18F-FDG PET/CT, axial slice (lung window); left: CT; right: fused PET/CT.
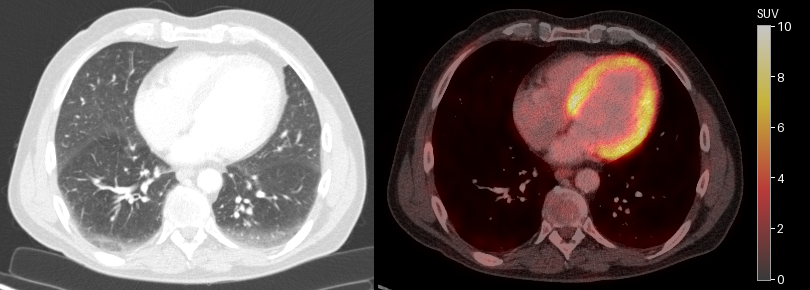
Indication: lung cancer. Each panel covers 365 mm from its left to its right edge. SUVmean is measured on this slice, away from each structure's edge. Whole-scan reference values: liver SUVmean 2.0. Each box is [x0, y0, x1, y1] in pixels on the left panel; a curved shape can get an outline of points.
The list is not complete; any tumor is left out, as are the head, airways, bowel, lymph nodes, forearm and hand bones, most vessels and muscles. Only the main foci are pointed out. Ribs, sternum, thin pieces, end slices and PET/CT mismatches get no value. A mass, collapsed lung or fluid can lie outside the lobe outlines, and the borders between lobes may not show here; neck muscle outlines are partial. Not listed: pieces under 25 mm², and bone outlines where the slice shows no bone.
Thoracic level.
Lower lobe of the left lung [212, 160, 320, 248]: mean SUV 0.7, well below the liver. The lower lobe of the right lung is at [57, 131, 177, 251], mean SUV 0.6, well below the liver. Middle lobe of the right lung, [55, 41, 174, 167], mean SUV 0.5, well below the liver. Upper lobe of the left lung, [243, 64, 320, 168], mean SUV 0.5, well below the liver. The heart muscle is at outline 241,55 253,55 267,61 274,69 280,81 280,105 267,139 248,154 229,157 224,156 221,149 248,140 268,111 272,93 268,72 253,63 234,68 225,75 216,96 199,112 196,122 189,112 212,72, mean SUV 6.5, well above the liver. Left atrium [174, 124, 220, 162]: mean SUV 2.2, similar to the liver. The right atrium is at [132, 86, 188, 150], mean SUV 1.6, below the liver. The left ventricle is at [197, 64, 271, 148], mean SUV 2.4, above the liver. Right ventricle, [158, 51, 240, 113], mean SUV 2.0, similar to the liver. Aorta [197, 169, 222, 191]: mean SUV 1.6, below the liver. Left paraspinal muscles [194, 246, 242, 267]: mean SUV 0.7. The right paraspinal muscles are at [143, 246, 183, 268], mean SUV 0.7. Sternum at [170, 28, 211, 41]. The vertebrae (parts of two levels) are at [186, 191, 208, 213] and [194, 229, 205, 239] and [172, 231, 182, 240] and [174, 240, 200, 257]. Right ribs: outline 84,55 85,57 80,61 79,67 74,72 62,100 55,107 55,98 67,72 and [46, 143, 54, 171] and [54, 197, 70, 231] and [159, 221, 171, 241] and [97, 252, 123, 265]. Left ribs: outline 261,37 268,39 281,51 285,52 307,74 311,88 301,79 281,52 and [321, 124, 330, 150] and [318, 171, 330, 196] and [206, 218, 234, 247] and [269, 221, 311, 257].